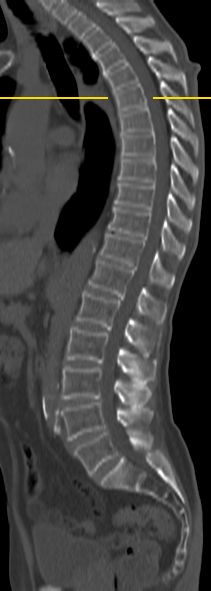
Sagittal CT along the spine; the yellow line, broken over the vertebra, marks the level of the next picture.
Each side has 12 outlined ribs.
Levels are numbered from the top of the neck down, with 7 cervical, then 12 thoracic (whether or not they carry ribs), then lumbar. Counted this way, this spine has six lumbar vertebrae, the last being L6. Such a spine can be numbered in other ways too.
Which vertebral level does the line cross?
The line crosses the T6 vertebral body.
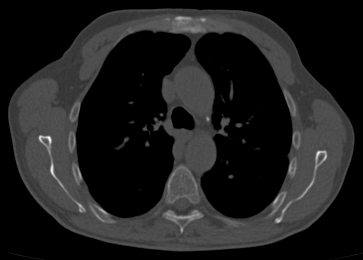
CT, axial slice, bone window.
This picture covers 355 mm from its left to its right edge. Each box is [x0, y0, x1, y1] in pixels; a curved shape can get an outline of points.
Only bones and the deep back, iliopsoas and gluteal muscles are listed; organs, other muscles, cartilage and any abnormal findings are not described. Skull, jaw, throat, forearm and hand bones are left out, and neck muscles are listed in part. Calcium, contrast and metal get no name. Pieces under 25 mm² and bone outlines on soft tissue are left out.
Anatomy:
T6 vertebra: [166, 165, 199, 203] and [163, 211, 202, 230]
Left 3rd rib: [285, 90, 294, 115]
Left 4th rib: [292, 131, 299, 149]
Left 5th rib: [288, 157, 294, 178]
Left 6th rib: [266, 191, 285, 217]
Left 7th rib: [216, 217, 234, 227]
Right 3rd rib: [69, 102, 79, 121]
Right 4th rib: [69, 131, 74, 152]
Right 5th rib: [72, 164, 82, 184]
Right 6th rib: [88, 203, 116, 223]
Sternum: [168, 16, 205, 32]
Left scapula: outline 319,150 324,150 327,157 317,168 312,185 301,198 289,205 283,217 277,222 276,218 286,204 297,198 310,183 314,173 315,155
Right scapula: outline 40,135 50,136 50,153 54,172 69,194 84,207 83,211 79,210 77,204 51,174 50,158 46,148 38,139
Left deep back muscles: [186, 221, 217, 237]
Right deep back muscles: [146, 221, 177, 238]